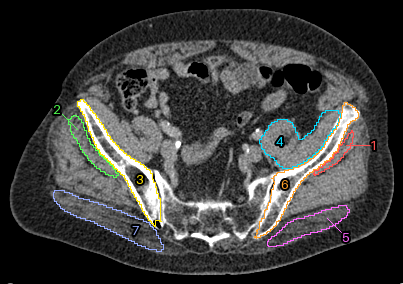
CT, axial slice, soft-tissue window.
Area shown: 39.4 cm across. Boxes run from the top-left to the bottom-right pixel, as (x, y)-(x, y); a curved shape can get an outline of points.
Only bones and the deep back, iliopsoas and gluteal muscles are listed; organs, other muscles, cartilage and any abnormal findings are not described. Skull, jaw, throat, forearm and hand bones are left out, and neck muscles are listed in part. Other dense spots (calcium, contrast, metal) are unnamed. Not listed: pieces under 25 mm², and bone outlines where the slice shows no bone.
Pelvis.
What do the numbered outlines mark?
1: left gluteus minimus
2: right gluteus minimus
3: right ilium
4: left iliopsoas
5: left gluteus maximus
6: left ilium
7: right gluteus maximus
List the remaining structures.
Sacrum: (156, 175)-(272, 246)
Left deep back muscles: (225, 241)-(238, 248)
Right deep back muscles: (181, 241)-(201, 252)
Left gluteus medius: outline (358, 132) (363, 133) (367, 142) (361, 188) (353, 194) (290, 214) (288, 207) (294, 196) (308, 182) (340, 164) (350, 152) (354, 135)
Right gluteus medius: (54, 125)-(130, 203)
Right iliopsoas: (93, 102)-(160, 160)